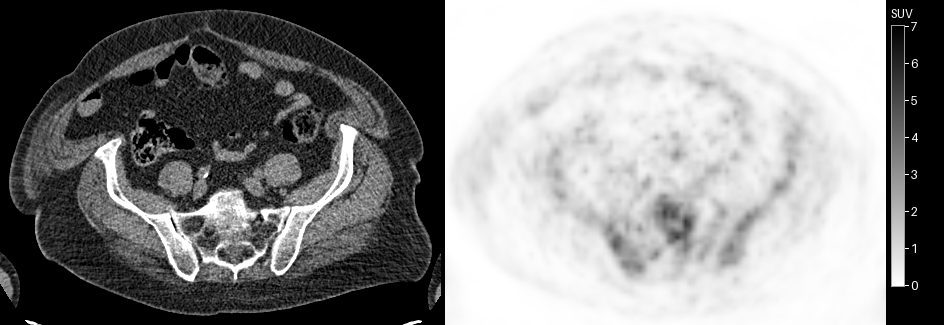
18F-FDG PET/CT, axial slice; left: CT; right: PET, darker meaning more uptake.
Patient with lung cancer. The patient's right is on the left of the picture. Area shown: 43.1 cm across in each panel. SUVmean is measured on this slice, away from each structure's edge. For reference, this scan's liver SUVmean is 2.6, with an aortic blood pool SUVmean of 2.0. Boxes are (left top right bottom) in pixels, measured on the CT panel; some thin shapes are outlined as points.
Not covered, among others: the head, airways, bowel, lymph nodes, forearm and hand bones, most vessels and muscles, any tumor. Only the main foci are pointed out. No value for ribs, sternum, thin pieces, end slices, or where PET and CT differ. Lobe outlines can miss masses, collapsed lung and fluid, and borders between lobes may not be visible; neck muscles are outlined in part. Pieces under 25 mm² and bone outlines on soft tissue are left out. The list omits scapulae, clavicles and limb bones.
Pelvis.
Left iliac artery at (254 168 264 178). The right iliac artery is at (197 167 208 178). The left iliac vein is at (245 178 267 197). Right iliac vein: (192 179 205 197). Left deep back muscles: (245 265 267 280). Right deep back muscles (202 264 228 281): SUVmean about 0.8. Left gluteus maximus, (297 225 372 274), SUVmean about 0.5. The right gluteus maximus is at outline 112,239 125,242 165,267 171,280 167,283 156,280 115,255 109,248, SUVmean about 0.5. Left gluteus medius outline 371,147 381,153 388,168 387,191 376,212 345,224 313,243 305,243 309,225 326,208 360,186 368,166 365,152: SUVmean about 0.8. The right gluteus medius is at outline 85,188 91,188 112,207 155,232 162,244 161,251 146,251 92,221 80,206 80,193, SUVmean about 0.6. Left gluteus minimus: (346 142 365 191). The right gluteus minimus is at (94 165 107 197). Left iliacus, outline 337,135 342,138 344,152 335,180 312,200 304,203 291,200 292,192 328,164, SUVmean about 0.8. Left psoas, (263 155 299 184), SUVmean about 1.1. Right iliacus (119 170 170 212): SUVmean about 0.8. Right psoas (160 162 191 194): SUVmean about 1.1. Left hip bone outline 343,124 355,129 351,180 306,224 297,256 285,272 276,274 270,266 273,246 286,226 290,209 317,201 338,176 343,157: SUVmean about 2.5. The right hip bone is at outline 118,137 120,142 114,154 114,165 119,188 132,203 149,214 169,214 174,231 191,247 196,258 197,271 193,280 186,280 175,271 154,226 109,196 106,167 95,152, SUVmean about 2.6. Sacrum, (172 192 288 279), SUVmean about 2.8.